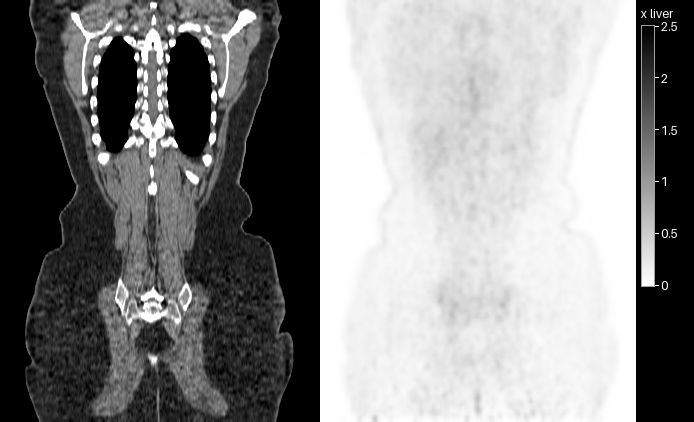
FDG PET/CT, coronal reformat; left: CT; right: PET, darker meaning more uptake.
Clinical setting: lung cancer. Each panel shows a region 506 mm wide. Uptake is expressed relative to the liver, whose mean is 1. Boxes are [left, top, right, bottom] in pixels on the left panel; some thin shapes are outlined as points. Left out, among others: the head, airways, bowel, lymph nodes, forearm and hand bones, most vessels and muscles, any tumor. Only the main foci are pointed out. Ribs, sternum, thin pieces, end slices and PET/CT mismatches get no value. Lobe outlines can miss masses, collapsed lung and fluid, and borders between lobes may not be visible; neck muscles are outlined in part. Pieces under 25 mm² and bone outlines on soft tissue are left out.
The plane lies in the back part of the trunk.
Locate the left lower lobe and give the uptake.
At [168, 41, 211, 155]; mean uptake 0.3 times the liver's.
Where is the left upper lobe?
At [177, 34, 201, 46].
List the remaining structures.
Right ilium: [115, 278, 127, 308]; mean uptake 0.5 times the liver's
Vertebrae (parts of 12 levels): [150, 3, 155, 8] and [151, 16, 155, 24] and [134, 25, 136, 30] and [167, 25, 172, 33] and [146, 28, 160, 40] and [136, 41, 150, 52] and [154, 41, 167, 52] and [142, 53, 147, 62] and [156, 53, 162, 62] and [144, 72, 146, 80] and [157, 72, 160, 80] and [157, 84, 161, 96] and [143, 88, 147, 96] and [142, 100, 146, 108] and [158, 100, 162, 108] and [136, 116, 150, 137] and [155, 116, 166, 137] and [136, 138, 143, 146] and [149, 138, 155, 155] and [161, 141, 168, 146] and [150, 166, 153, 177] and [148, 181, 155, 193]; mean uptake 0.4 times the liver's
Left ribs: [179, 25, 199, 30] and [202, 38, 209, 46] and [169, 41, 174, 46] and [165, 53, 169, 62] and [208, 56, 214, 65] and [162, 69, 166, 74] and [211, 72, 216, 83] and [162, 81, 166, 90] and [212, 91, 215, 102] and [163, 97, 167, 105] and [211, 113, 215, 124] and [165, 116, 171, 127] and [210, 134, 215, 146] and [169, 138, 176, 146] and [204, 156, 210, 165] and [185, 169, 198, 183]
Right lower lobe: [98, 53, 135, 152]; mean uptake 0.4 times the liver's
Left ilium: [179, 281, 190, 308]; mean uptake 0.4 times the liver's
Left scapula: outline 244,9 247,9 248,13 253,13 253,18 248,24 244,24 237,33 234,33 233,37 228,41 228,71 223,96 220,96 219,91 224,83 227,71 227,50 223,38 210,37 206,28 209,28 212,34 228,34 238,21 240,13 244,12; mean uptake 0.3 times the liver's
Right deep back muscles: [111, 147, 150, 296] and [132, 6, 150, 37]; mean uptake 0.3 times the liver's
Right scapula: outline 73,16 78,16 84,30 91,31 92,34 95,31 103,31 108,25 105,33 99,33 98,37 92,37 86,47 83,66 86,93 83,93 82,90 82,66 86,38 73,21
Right upper lobe: [100, 38, 133, 65]
Left deep back muscles: [155, 150, 193, 296] and [156, 6, 174, 37]; mean uptake 0.3 times the liver's
Left gluteus maximus: [168, 291, 226, 415]; mean uptake 0.2 times the liver's
Right gluteus maximus: [95, 284, 141, 415]; mean uptake 0.2 times the liver's
Sacrum and coccyx: [125, 288, 180, 324] and [151, 356, 156, 362]; mean uptake 0.4 times the liver's
Right ribs: [116, 25, 120, 30] and [99, 38, 110, 46] and [124, 38, 135, 46] and [135, 53, 139, 62] and [94, 56, 99, 65] and [137, 69, 142, 77] and [92, 78, 97, 87] and [137, 81, 142, 93] and [91, 97, 96, 108] and [136, 97, 141, 108] and [92, 116, 97, 124] and [131, 116, 138, 127] and [92, 134, 99, 146] and [125, 138, 135, 146] and [98, 153, 108, 165]